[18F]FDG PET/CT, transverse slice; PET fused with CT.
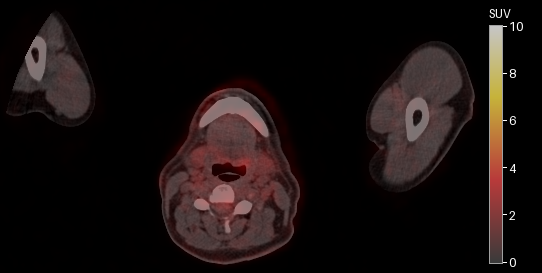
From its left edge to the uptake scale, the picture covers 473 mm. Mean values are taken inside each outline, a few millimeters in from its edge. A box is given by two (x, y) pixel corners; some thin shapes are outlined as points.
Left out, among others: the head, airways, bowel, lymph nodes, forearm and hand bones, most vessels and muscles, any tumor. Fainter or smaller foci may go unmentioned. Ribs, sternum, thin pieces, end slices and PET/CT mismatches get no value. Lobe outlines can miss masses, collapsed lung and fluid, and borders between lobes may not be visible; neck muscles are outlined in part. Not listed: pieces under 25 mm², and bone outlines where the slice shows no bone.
Level of the middle cervical spine.
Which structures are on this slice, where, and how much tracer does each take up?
The left humerus is at (406, 96)-(428, 141), SUVmean about 0.3. Right humerus, (26, 37)-(45, 81), SUVmean about 0.4. Cervical vertebrae (parts of two levels) at (214, 185)-(233, 201) and (195, 199)-(208, 209) and (234, 202)-(250, 213) and (223, 221)-(230, 232).